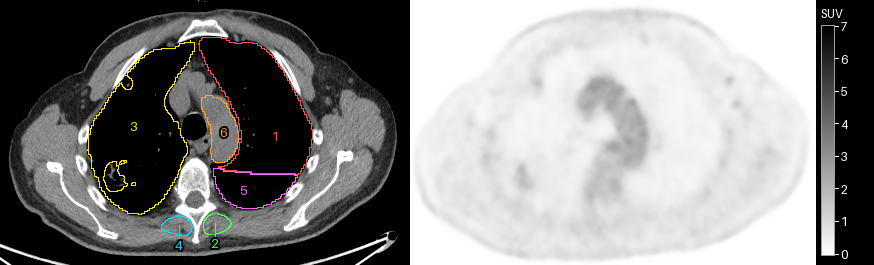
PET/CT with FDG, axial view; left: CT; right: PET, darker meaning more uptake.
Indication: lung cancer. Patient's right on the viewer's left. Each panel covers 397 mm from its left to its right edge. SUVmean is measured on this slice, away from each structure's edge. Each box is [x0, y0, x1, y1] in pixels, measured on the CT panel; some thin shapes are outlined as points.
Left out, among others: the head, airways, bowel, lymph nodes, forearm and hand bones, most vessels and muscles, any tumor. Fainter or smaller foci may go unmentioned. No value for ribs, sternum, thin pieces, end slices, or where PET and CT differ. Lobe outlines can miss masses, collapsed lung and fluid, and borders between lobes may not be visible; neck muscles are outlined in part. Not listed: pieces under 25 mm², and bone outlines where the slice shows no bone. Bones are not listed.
Chest.
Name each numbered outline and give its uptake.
1: left upper lobe, SUVmean about 0.4
2: left deep back muscles, SUVmean about 1.0
3: right upper lobe, SUVmean about 0.4
4: right deep back muscles, SUVmean about 1.2
5: left lower lobe, SUVmean about 0.4
6: aorta, SUVmean about 2.2